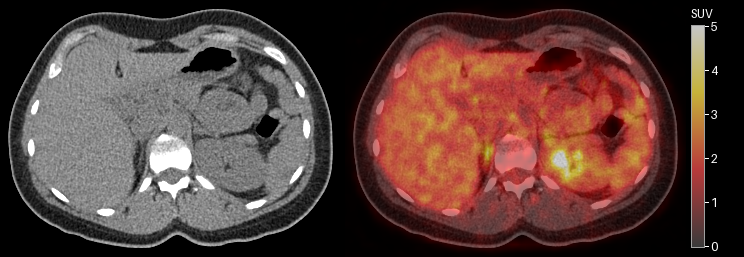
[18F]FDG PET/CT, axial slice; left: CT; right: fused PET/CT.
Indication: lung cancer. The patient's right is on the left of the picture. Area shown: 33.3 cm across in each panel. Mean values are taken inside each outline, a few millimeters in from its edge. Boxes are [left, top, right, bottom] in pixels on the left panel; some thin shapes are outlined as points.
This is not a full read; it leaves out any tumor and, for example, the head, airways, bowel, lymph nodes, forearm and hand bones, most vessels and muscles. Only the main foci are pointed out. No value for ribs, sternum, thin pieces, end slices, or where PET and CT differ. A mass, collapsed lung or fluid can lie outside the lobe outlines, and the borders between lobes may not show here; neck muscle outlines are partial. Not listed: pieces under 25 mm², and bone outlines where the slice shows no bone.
Abdominal level.
[{"structure": "left adrenal gland", "location": "[194, 123, 207, 133]"}, {"structure": "right adrenal gland", "location": "[132, 136, 147, 148]"}, {"structure": "left kidney", "location": "[201, 139, 264, 188]", "uptake": "SUVmean 3.1"}, {"structure": "liver", "location": "[35, 42, 197, 205]", "uptake": "SUVmean 2.3"}, {"structure": "pancreas", "location": "[154, 77, 199, 107] and [237, 134, 256, 142]", "uptake": "SUVmean 1.7"}, {"structure": "spleen", "location": "[260, 119, 302, 192]", "uptake": "SUVmean 2.4"}, {"structure": "stomach", "location": "[171, 45, 239, 85]", "uptake": "SUVmean 1.1"}, {"structure": "aorta", "location": "[166, 113, 190, 133]", "uptake": "SUVmean 1.8"}, {"structure": "inferior vena cava", "location": "[131, 109, 159, 135]", "uptake": "SUVmean 1.9"}, {"structure": "left deep back muscles", "location": "[178, 189, 240, 227]", "uptake": "SUVmean 0.8"}, {"structure": "right deep back muscles", "location": "[114, 193, 170, 229]", "uptake": "SUVmean 0.8"}, {"structure": "vertebrae (parts of two levels)", "location": "[158, 134, 171, 141] and [151, 149, 191, 172] and [160, 177, 188, 198]"}, {"structure": "right ribs", "location": "[51, 65, 60, 76] and [32, 100, 37, 113] and [29, 139, 33, 153] and [140, 177, 151, 190] and [52, 188, 66, 201] and [97, 210, 113, 215]"}, {"structure": "left ribs", "location": "[265, 48, 284, 62] and [295, 82, 304, 95] and [305, 120, 308, 136] and [291, 166, 302, 181] and [196, 176, 214, 188] and [248, 200, 265, 207]"}]
On PET there is increased uptake at [207, 151, 223, 177], in or next to the left kidney (peak above SUV 5, the top of the scale).